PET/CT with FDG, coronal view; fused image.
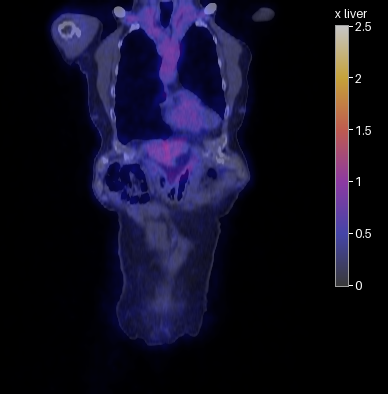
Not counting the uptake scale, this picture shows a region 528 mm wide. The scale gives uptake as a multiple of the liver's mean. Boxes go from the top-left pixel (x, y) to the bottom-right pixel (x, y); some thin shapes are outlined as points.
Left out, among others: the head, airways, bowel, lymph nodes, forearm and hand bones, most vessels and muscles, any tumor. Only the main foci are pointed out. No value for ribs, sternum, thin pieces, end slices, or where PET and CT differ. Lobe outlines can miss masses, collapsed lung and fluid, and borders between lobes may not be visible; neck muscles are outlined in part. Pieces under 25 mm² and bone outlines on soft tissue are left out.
The plane lies in the front part of the trunk.
The liver is at (147, 141) to (185, 165). Right middle lobe (115, 97) to (168, 143): mean uptake 0.2 times the liver's. Left upper lobe (178, 28) to (224, 115): mean uptake 0.2 times the liver's. Right upper lobe, (116, 28) to (164, 99), mean uptake 0.2 times the liver's. Stomach: (158, 163) to (198, 202). The left thyroid lobe is at (174, 0) to (176, 8). Right thyroid lobe: (156, 6) to (159, 18). The myocardium is at (213, 119) to (217, 121). The right ventricle is at (166, 91) to (212, 130), mean uptake 0.7 times the liver's. The aorta is at (159, 47) to (179, 80). Left clavicle: (205, 3) to (215, 15). Right clavicle at (115, 6) to (124, 15). Right humerus, (59, 22) to (79, 40), mean uptake 0.2 times the liver's. Right ribs at (130, 25) to (138, 30) and (119, 41) to (121, 46) and (115, 66) to (117, 74) and (111, 88) to (114, 96) and (111, 109) to (115, 118). The left ribs are at (196, 22) to (206, 27) and (213, 38) to (216, 43) and (218, 59) to (220, 68) and (221, 81) to (225, 90) and (224, 106) to (228, 118).